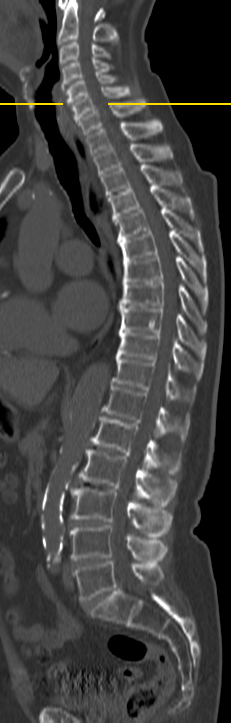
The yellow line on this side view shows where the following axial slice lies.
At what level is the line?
The line crosses the C6 vertebral body.
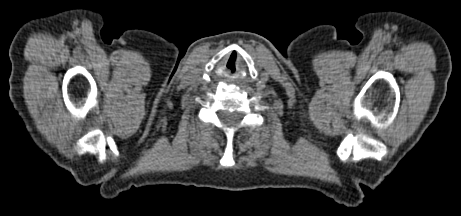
Axial CT, soft-tissue window.
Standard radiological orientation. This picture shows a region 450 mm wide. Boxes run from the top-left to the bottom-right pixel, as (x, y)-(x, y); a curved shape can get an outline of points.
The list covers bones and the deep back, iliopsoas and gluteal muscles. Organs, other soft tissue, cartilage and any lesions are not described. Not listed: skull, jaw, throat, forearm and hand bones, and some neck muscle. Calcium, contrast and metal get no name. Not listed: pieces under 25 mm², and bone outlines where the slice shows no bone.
C6 vertebra: (195, 91)-(265, 112) and (200, 116)-(219, 126) and (245, 121)-(262, 124). Part of C7: (220, 128)-(234, 165) and (200, 108)-(217, 120) and (243, 114)-(262, 121). Left clavicle: (337, 133)-(353, 159). Right clavicle at (107, 137)-(117, 154). Left humerus at (353, 71)-(399, 129). Right humerus: (63, 66)-(97, 119). The left scapula is at (351, 129)-(385, 160). Right scapula at (77, 130)-(105, 160). Left deep back muscles (part) at (238, 130)-(267, 160). Right deep back muscles (part) at (189, 127)-(217, 156).